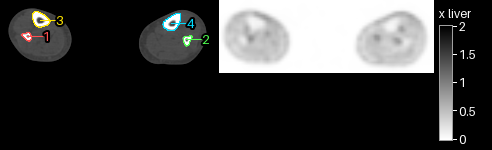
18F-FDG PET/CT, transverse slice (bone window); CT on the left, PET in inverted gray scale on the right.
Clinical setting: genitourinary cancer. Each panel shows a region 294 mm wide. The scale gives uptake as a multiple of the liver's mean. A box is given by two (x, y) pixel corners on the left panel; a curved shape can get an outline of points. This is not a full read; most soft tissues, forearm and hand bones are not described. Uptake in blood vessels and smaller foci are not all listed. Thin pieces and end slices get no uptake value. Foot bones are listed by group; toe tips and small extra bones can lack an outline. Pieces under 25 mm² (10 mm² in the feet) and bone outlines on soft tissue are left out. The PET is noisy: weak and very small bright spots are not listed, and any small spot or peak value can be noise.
Lower legs.
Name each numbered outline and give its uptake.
1: right fibula
2: left fibula
3: right tibia, mean uptake 0.3 times the liver's
4: left tibia, mean uptake 0.2 times the liver's